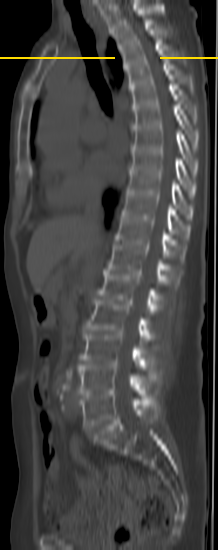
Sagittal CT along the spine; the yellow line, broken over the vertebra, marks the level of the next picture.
The slice is at T3.
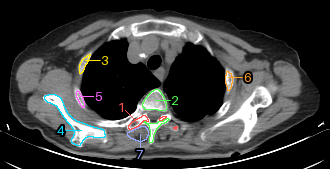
Axial CT, soft-tissue window.
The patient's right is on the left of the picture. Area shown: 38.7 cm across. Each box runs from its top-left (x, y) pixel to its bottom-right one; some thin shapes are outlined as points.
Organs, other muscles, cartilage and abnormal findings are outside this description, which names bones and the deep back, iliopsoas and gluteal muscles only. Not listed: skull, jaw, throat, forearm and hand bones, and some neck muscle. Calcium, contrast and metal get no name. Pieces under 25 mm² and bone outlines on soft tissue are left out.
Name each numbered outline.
1: T4
2: T3
3: right rib 2
4: right scapula
5: right rib 3
6: left rib 2
7: right paraspinal muscles
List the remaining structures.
Left rib 1: (195, 37) to (211, 52)
Left rib 3: (217, 103) to (228, 116)
Right rib 1: (110, 33) to (116, 38)
Right rib 4: outline (138, 105) (141, 112) (126, 125) (107, 126) (101, 124) (104, 121) (114, 121) (128, 117) (136, 111)
Sternum: (132, 20) to (181, 35)
Left clavicle: (175, 33) to (184, 38)
Left humerus: (262, 86) to (274, 95)
Left scapula: outline (257, 86) (261, 86) (270, 95) (271, 101) (256, 110) (257, 123) (251, 136) (240, 141) (245, 128) (244, 121) (241, 118) (226, 120)
Left paraspinal muscles: (157, 125) to (181, 141)